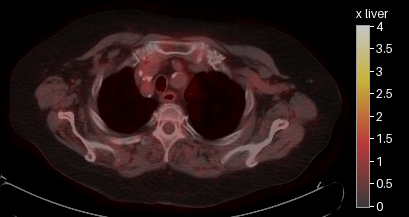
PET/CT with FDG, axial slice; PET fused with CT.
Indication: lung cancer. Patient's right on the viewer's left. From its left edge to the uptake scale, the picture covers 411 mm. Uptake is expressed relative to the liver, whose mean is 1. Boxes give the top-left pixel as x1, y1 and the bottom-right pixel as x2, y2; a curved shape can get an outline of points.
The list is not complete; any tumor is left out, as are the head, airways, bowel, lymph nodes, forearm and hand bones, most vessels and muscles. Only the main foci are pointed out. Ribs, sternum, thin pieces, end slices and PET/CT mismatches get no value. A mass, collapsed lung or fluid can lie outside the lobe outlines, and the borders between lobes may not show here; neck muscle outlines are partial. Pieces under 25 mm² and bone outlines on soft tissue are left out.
Lower neck and top of the chest.
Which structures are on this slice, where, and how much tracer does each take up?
The upper lobe of the left lung is at x1=187 y1=72 x2=243 y2=138, about 0.2 x liver. The upper lobe of the right lung is at x1=100 y1=68 x2=154 y2=133, about 0.2 x liver. The left paraspinal muscles are at x1=171 y1=140 x2=195 y2=161, about 0.4 x liver. The right paraspinal muscles are at x1=138 y1=139 x2=162 y2=160, about 0.4 x liver. Left clavicle: x1=196 y1=51 x2=204 y2=62. The left scapula is at outline 278,118 287,120 287,125 273,134 270,142 257,154 254,165 247,164 248,150 230,153 239,146 261,141 273,121. The right scapula is at outline 60,111 72,112 75,128 83,137 102,142 111,149 95,147 92,151 94,159 86,159 87,149 84,143 73,131 71,123 66,118 59,117. Sternum at x1=152 y1=41 x2=199 y2=54. The vertebrae (parts of two levels) are at x1=159 y1=104 x2=182 y2=117 and outline 160,116 169,119 161,127 165,134 170,135 175,130 171,120 178,119 180,127 191,137 189,140 180,137 174,141 167,151 166,160 163,144 153,134. The right ribs are at x1=118 y1=54 x2=138 y2=68 and x1=92 y1=67 x2=103 y2=96 and x1=87 y1=106 x2=105 y2=130 and x1=98 y1=131 x2=148 y2=143. The left ribs are at x1=211 y1=56 x2=226 y2=72 and x1=244 y1=82 x2=253 y2=115 and outline 183,117 198,135 209,141 231,135 244,126 246,129 241,136 226,144 203,143 183,125.